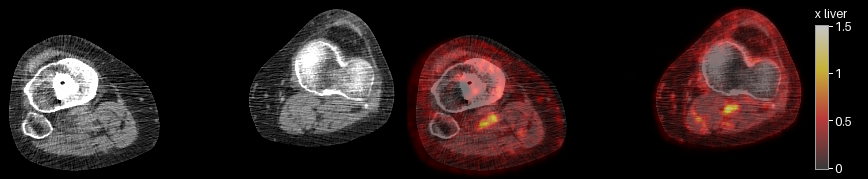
18F-FDG PET/CT, axial slice; left: CT; right: fused PET/CT.
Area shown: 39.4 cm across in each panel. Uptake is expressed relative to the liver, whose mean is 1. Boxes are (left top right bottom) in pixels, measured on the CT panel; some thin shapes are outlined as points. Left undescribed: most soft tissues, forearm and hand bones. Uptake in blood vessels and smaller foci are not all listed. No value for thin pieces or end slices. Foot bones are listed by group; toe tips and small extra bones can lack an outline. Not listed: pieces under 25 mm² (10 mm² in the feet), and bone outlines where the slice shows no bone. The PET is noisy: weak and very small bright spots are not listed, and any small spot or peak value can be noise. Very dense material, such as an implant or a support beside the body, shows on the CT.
At or near the knees.
Structures:
- Right fibula: (23 113 51 138); about 0.1 x liver
- Left tibia: (294 41 373 100); about 0.1 x liver
- Right tibia: (24 58 98 112); about 0.2 x liver